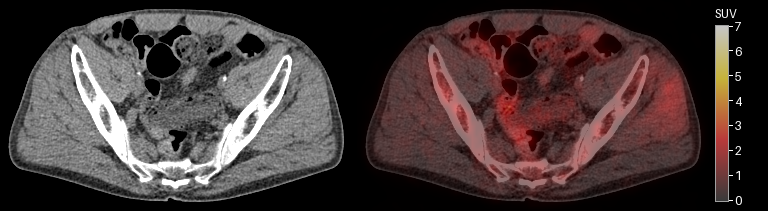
18F-FDG PET/CT, axial slice; left: CT; right: fused PET/CT.
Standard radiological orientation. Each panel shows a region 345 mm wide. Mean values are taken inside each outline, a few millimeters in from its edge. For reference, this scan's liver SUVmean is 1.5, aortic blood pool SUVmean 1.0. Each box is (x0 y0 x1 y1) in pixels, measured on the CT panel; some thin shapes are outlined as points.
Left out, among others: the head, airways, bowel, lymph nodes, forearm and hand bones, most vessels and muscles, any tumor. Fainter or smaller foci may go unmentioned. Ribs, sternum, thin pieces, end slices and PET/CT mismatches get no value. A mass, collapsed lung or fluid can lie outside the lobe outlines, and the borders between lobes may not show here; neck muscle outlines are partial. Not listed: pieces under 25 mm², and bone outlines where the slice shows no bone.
The slice passes through the pelvis.
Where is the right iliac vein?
At (132 81 142 95).
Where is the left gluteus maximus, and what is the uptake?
Outline 317,141 328,141 333,148 325,160 258,175 226,189 215,187 215,181 224,173 261,154 290,150; mean SUV 0.4.
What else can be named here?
Left iliac vein: (223 90 228 98)
Right gluteus maximus: (21 121 136 187); mean SUV 0.5
Left gluteus minimus: outline 295,61 305,62 305,67 293,100 273,121 267,121 267,116 286,92; mean SUV 1.0
Right iliac bone: outline 73,45 82,51 92,77 116,111 126,139 125,158 118,155 100,132 81,98 72,67; mean SUV 1.4
Left iliac bone: outline 286,54 290,56 291,66 282,97 253,138 228,163 221,163 221,153 235,121 257,97; mean SUV 1.2
Right iliopsoas muscle: (78 39 131 98); mean SUV 0.6
Left iliopsoas muscle: (226 44 283 104); mean SUV 0.6
Left gluteus medius: (257 64 326 149); mean SUV 1.3
Left iliac artery: (220 74 226 84)
Right gluteus medius: outline 49,56 54,58 57,93 96,140 84,140 65,130 49,129 30,117 33,85 41,62; mean SUV 0.6
Sacrum: outline 229,125 220,148 219,170 210,175 206,183 195,180 196,170 189,173 186,183 177,187 164,184 157,169 149,171 149,180 141,181 127,163 129,151 144,164 186,159 190,164 206,164 217,155 224,128; mean SUV 1.1
Right iliac artery: (134 73 140 81)
Right gluteus minimus: outline 61,50 68,53 72,83 88,110 89,121 73,110 61,89 58,77 58,53; mean SUV 0.7